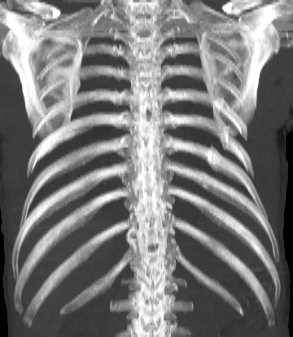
CT, coronal projection of the back half of the rib cage (maximum intensity).
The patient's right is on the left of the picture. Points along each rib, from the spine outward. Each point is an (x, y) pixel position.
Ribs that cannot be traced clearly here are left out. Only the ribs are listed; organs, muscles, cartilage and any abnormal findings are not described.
Right rib 1: (112, 6) (94, 21)
Right rib 2: (113, 16)
Right rib 3: (114, 34) (94, 33)
Right rib 4: (115, 50) (94, 49)
Right rib 5: (116, 73) (95, 71)
Right rib 6: (116, 97) (96, 96) (76, 104)
Right rib 7: (116, 119) (95, 120) (75, 127)
Right rib 8: (116, 145) (96, 149) (75, 159)
Right rib 9: (117, 169) (97, 177) (76, 188)
Right rib 10: (118, 192) (98, 203) (78, 218)
Right rib 11: (121, 226) (101, 238) (81, 254)
Right rib 12: (123, 261) (102, 284) (81, 300)
Left rib 1: (171, 7)
Left rib 2: (172, 17)
Left rib 3: (173, 32) (192, 31)
Left rib 4: (173, 49) (194, 49)
Left rib 5: (174, 71) (195, 73)
Left rib 6: (175, 96) (195, 96)
Left rib 7: (175, 121) (195, 121) (216, 130)
Left rib 8: (175, 144) (196, 149) (217, 162)
Left rib 9: (175, 167) (196, 176) (218, 188)
Left rib 10: (177, 191) (198, 202) (220, 218)
Left rib 11: (179, 225) (201, 236) (223, 252)
Left rib 12: (181, 258) (202, 278) (223, 293)